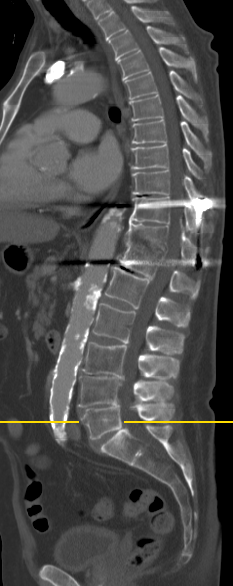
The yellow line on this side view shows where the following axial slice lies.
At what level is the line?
The slice is at L5.
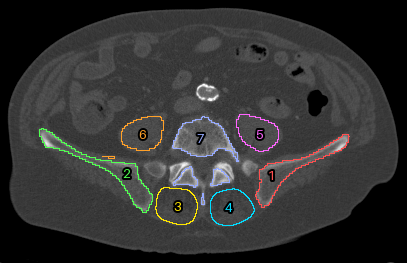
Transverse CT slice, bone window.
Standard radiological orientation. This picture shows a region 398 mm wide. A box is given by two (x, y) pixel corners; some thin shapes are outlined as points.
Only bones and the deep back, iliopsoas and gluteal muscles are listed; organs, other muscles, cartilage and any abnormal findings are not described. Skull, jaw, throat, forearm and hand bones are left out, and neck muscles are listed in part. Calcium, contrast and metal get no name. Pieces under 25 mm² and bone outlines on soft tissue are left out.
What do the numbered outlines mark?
1: left ilium
2: right ilium
3: right deep back muscles
4: left deep back muscles
5: left psoas
6: right psoas and iliacus
7: L5 vertebra
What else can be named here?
Sacrum: (144, 160)-(180, 178) and (241, 160)-(257, 175)
Left gluteus medius: (279, 159)-(334, 193)
Right gluteus medius: outline (53, 152) (63, 152) (107, 172) (120, 183) (123, 198) (59, 164) (53, 158)